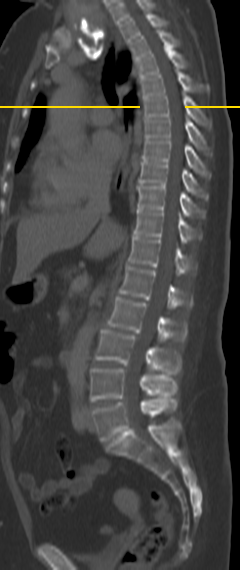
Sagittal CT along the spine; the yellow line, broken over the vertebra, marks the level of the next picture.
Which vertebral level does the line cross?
Level: T6.
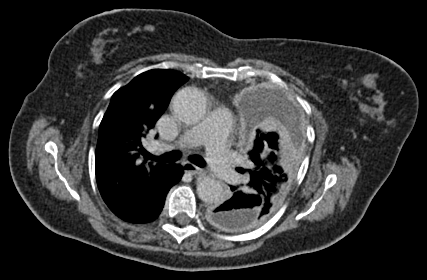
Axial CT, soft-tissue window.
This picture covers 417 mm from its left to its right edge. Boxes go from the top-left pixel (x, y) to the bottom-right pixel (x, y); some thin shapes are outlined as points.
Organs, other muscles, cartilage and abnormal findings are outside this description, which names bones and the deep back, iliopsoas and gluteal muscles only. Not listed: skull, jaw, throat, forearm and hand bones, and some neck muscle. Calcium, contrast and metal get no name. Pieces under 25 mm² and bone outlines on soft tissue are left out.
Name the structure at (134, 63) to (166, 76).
Right rib 3.
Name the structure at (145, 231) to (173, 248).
Right paraspinal muscles.
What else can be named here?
Left paraspinal muscles: (184, 235) to (220, 253)
Left rib 7: outline (282, 207) (284, 208) (278, 219) (257, 237) (230, 240) (216, 235) (234, 236) (260, 229) (274, 215) (277, 215) and (197, 217) to (204, 227)
Right scapula: outline (49, 141) (54, 143) (57, 149) (56, 164) (58, 171) (77, 194) (78, 198) (71, 194) (57, 174) (54, 158) (45, 149) (45, 145)
Left rib 5: (307, 127) to (314, 142)
Left rib 3: (271, 75) to (286, 86)
Right rib 5: (93, 112) to (103, 128)
T6: (169, 186) to (194, 218) and (162, 225) to (198, 242)
Sternum: (202, 67) to (237, 78)
Right rib 6: (88, 149) to (95, 191)
Right rib 4: (104, 84) to (120, 97)
Left scapula: (297, 174) to (336, 218)
Left rib 4: (298, 97) to (310, 113)
Left rib 6: (298, 158) to (307, 183)